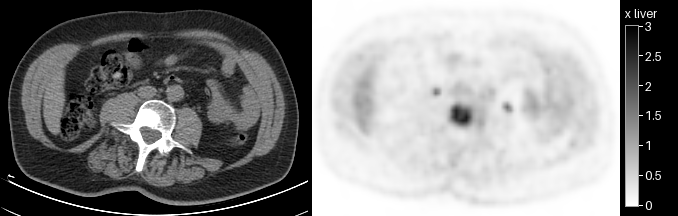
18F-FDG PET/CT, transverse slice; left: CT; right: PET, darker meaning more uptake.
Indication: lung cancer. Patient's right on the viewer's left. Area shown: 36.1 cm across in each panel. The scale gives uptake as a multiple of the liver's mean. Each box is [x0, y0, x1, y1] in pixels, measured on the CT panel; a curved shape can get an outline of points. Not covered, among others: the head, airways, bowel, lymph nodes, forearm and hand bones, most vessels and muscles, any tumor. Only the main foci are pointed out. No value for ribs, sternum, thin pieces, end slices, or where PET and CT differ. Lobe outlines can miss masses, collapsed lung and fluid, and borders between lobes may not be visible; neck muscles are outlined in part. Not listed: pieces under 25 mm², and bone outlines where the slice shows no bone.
Abdominal level.
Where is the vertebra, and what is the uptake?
Outline 148,101 159,101 173,110 174,124 169,136 190,152 178,146 173,146 167,152 164,147 157,145 147,153 141,169 137,170 139,144 128,133 118,129 117,125 131,125 140,107; mean uptake 0.8 times the liver's outside the focus.
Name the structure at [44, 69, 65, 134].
Liver, here 0.9 times the whole liver's mean.
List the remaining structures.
Inferior vena cava: [137, 85, 156, 98]
Aorta: [166, 85, 184, 101]; mean uptake 0.7 times the liver's
Left psoas: [176, 108, 199, 145]; mean uptake 0.3 times the liver's
Right psoas: [100, 93, 137, 123]; mean uptake 0.4 times the liver's
Left deep back muscles: [146, 156, 200, 186]; mean uptake 0.4 times the liver's
Right deep back muscles: [89, 137, 135, 177]; mean uptake 0.4 times the liver's
There is a focus of increased uptake in the spine (peak uptake 2.7 times the liver's mean), at [141, 107, 157, 122].